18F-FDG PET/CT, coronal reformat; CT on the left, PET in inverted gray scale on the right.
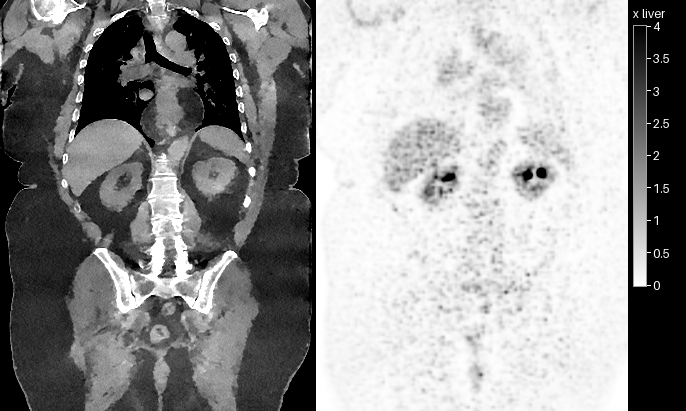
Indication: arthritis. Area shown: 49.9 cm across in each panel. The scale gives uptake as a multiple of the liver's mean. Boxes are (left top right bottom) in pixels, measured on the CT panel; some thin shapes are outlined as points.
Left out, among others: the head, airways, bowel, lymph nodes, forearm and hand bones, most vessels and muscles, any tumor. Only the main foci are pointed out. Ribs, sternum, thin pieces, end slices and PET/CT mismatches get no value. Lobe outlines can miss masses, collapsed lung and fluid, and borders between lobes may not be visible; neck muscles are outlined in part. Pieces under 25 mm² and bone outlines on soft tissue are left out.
The plane lies in the back part of the trunk.
On this slice:
Right adrenal: (138 147 142 150)
Left kidney: (192 156 235 194); about 2.4 x liver
Right kidney: (99 161 142 209); about 1.5 x liver
Liver: (65 119 141 194); mean uptake on this slice 1.0 times the whole liver's mean
Lower lobe of the left lung: (196 82 242 138); about 0.3 x liver
Lower lobe of the right lung: outline 147,80 151,81 151,86 143,85 137,87 137,96 142,100 148,100 140,112 139,125 143,133 153,140 153,144 149,144 146,137 134,125 117,116 102,116 101,118 93,119 81,126 75,133 82,101 102,94 122,91 135,82; about 0.2 x liver
Middle lobe of the right lung: (82 76 128 100); about 0.2 x liver
Upper lobe of the left lung: (173 14 235 94); about 0.2 x liver
Upper lobe of the right lung: (84 15 142 84); about 0.2 x liver
Spleen: (199 125 243 159); about 0.7 x liver
Aorta: (168 135 188 164) and (166 30 185 51); about 0.8 x liver
Pulmonary artery: (174 52 194 65) and (127 69 146 78); about 0.9 x liver
Left gluteus maximus: (195 302 255 410); about 0.2 x liver
Right gluteus maximus: (70 300 128 410); about 0.2 x liver
Left gluteus medius: (214 261 249 309); about 0.2 x liver
Right gluteus medius: (74 255 114 313); about 0.2 x liver
Left psoas muscle: (182 197 199 234); about 0.1 x liver
Right psoas muscle: (132 201 148 241); about 0.2 x liver
Right iliacus muscle: (112 255 121 266)
Left iliac bone: outline 229,249 235,251 237,255 224,266 214,282 209,309 206,313 197,310 193,306 194,301 201,288 205,272 211,269 222,258 224,252; about 0.5 x liver
Right iliac bone: outline 95,247 104,247 109,258 119,269 126,272 129,291 134,299 132,308 125,311 119,310 116,300 116,286 104,262 93,253; about 0.4 x liver
Sacrum: (130 271 200 306); about 0.6 x liver
Right humerus: (32 0 59 20); about 0.4 x liver
Left scapula: (235 6 268 29); about 0.3 x liver
Right scapula: (51 0 83 23); about 0.4 x liver
Vertebrae (parts of 9 levels): (147 0 164 3) and (149 2 165 15) and (154 16 163 21) and (154 159 173 174) and (149 176 179 195) and (149 197 181 218) and (152 217 181 231) and outline 179,235 179,238 184,244 187,246 191,246 189,246 188,248 187,246 186,248 183,248 181,250 181,255 179,256 179,258 178,251 175,248 175,237 and (144 237 163 258) and (175 251 191 268) and (138 252 164 269); about 0.6 x liver
Right ribs: (110 10 128 20) and (93 27 103 34) and (84 45 91 51) and (80 60 86 68) and (77 75 82 83) and (76 91 81 103) and (72 109 79 121) and (69 130 74 141) and (63 154 67 163) and (62 179 67 186) and (74 205 79 211)
Left ribs: (167 5 197 15) and (209 22 219 29) and (222 37 229 44) and (230 54 235 61) and (232 69 238 79) and (236 86 241 95) and (238 104 243 111) and (241 122 246 133) and (247 142 250 151) and (249 167 254 178) and (243 196 249 206)
On PET there is increased uptake at (197 166 217 183), (214 185 224 190) and (220 167 231 178), in or next to the left kidney (brightest of these: peak above the display maximum of 4 x liver). On PET there is increased uptake at (108 184 117 196), (115 171 139 184) and (122 187 126 195), in or next to the right kidney (brightest of these: peak above the display maximum of 4 x liver).